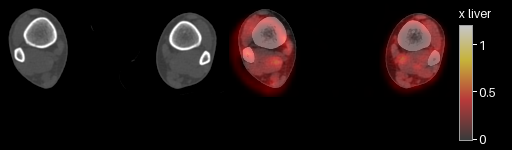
PET/CT with FDG, transverse slice (bone window); CT on the left, PET fused with CT on the right.
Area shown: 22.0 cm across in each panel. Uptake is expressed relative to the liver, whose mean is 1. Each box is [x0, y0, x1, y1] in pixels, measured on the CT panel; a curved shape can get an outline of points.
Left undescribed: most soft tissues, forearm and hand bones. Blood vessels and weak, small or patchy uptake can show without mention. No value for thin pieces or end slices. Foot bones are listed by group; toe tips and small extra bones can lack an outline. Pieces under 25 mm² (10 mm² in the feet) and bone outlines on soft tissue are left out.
Lower legs.
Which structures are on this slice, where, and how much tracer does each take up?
Left fibula: [199, 50, 210, 65]. The right fibula is at [14, 47, 25, 62]. Left tibia [168, 20, 201, 51]: mean uptake 0.1 times the liver's. Right tibia, [23, 16, 57, 48], mean uptake 0.2 times the liver's.